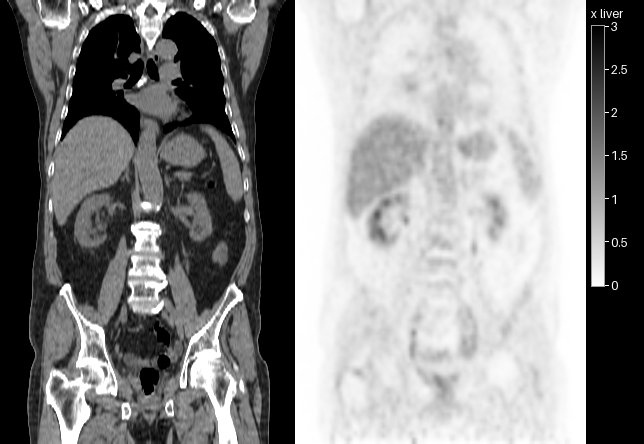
[18F]FDG PET/CT, coronal slice; left: CT; right: PET, darker meaning more uptake.
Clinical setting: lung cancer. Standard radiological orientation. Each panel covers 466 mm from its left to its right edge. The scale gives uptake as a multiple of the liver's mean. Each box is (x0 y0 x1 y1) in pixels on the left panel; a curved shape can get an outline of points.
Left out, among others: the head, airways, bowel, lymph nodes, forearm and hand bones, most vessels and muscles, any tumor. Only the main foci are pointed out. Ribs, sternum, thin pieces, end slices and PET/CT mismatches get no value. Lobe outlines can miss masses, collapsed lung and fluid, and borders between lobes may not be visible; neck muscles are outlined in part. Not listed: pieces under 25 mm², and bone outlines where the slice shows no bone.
The plane lies in the middle of the trunk.
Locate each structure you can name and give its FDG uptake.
Left adrenal gland at (164 175 171 187). Right adrenal gland at (122 166 129 180). The left kidney is at (188 194 212 240), mean uptake 1.0 times the liver's. Right kidney, (75 194 110 246), mean uptake 1.3 times the liver's. Liver (52 116 134 224): mean uptake on this slice 1.0 times the whole liver's mean. The left lower lobe is at outline 199,106 220,106 227,116 228,124 234,134 234,140 232,140 230,133 227,133 226,130 221,130 217,124 211,124 210,121 191,121 190,124 181,124 181,122 186,122 187,119 190,119 194,115 195,109 198,109 and (164 122 176 130), mean uptake 0.2 times the liver's. Right lower lobe (62 84 139 140) and (121 75 126 77): mean uptake 0.3 times the liver's. The right middle lobe is at (73 75 113 90), mean uptake 0.3 times the liver's. Left upper lobe, (163 13 224 108), mean uptake 0.2 times the liver's. Right upper lobe, (75 16 140 77), mean uptake 0.2 times the liver's. Spleen outline 202,125 210,125 211,128 214,128 220,134 220,137 224,138 230,149 233,150 241,178 242,193 240,199 232,199 227,193 221,168 221,159 214,141 206,130 202,130: mean uptake 0.7 times the liver's. The stomach is at (161 134 204 168), mean uptake 0.8 times the liver's. The left atrium is at (134 88 173 115), mean uptake 0.7 times the liver's. Aorta, (137 128 162 205) and (157 41 176 55), mean uptake 0.7 times the liver's. Left iliac vein outline 161,294 171,300 173,309 176,310 179,316 183,331 182,340 177,334 173,319 163,309: mean uptake 0.6 times the liver's. Right iliac vein at (116 303 125 327). Portal and splenic vein at (174 172 190 177). Pulmonary artery, (161 66 179 80), mean uptake 0.6 times the liver's. Right deep back muscles at (133 0 138 2). The left gluteus medius is at (230 303 250 362), mean uptake 0.3 times the liver's. Right gluteus medius (43 297 70 374): mean uptake 0.4 times the liver's. The left gluteus minimus is at (220 316 234 365), mean uptake 0.3 times the liver's. Right gluteus minimus at outline 73,322 75,322 80,331 80,349 73,368 69,368 68,371 60,371 67,365 73,352. Left iliopsoas, outline 174,266 178,266 181,269 188,281 193,294 197,316 200,316 204,310 209,310 210,306 219,297 223,297 215,315 191,337 187,334 178,315 172,296 170,281, mean uptake 0.3 times the liver's. Right iliopsoas, (81 244 124 324), mean uptake 0.4 times the liver's. Left ilium and acetabulum, outline 229,285 235,285 236,290 242,294 242,299 238,299 234,305 231,305 228,312 223,316 217,335 220,355 217,355 216,359 202,359 191,371 189,368 187,384 185,387 180,387 181,372 183,371 184,360 191,338 197,335 198,331 204,328 210,319 216,315 226,296, mean uptake 0.4 times the liver's. Left inferior pubic (ischiopubic) ramus: (165 400 173 415). The right ilium and acetabulum are at outline 64,285 69,285 77,312 88,322 92,322 93,325 98,325 99,328 102,328 105,352 110,368 116,378 116,393 101,393 99,388 103,378 100,372 95,371 94,368 81,368 80,365 77,365 81,349 81,335 76,319 60,293, mean uptake 0.4 times the liver's. Right inferior pubic (ischiopubic) ramus and ischium at (122 403 130 418). Sacrum: (133 306 156 312). The left clavicle is at (194 0 204 8). The right clavicle is at (90 0 101 8). Left femur (191 356 236 443) and (239 381 243 390): mean uptake 0.2 times the liver's. Right femur, (45 363 104 443), mean uptake 0.3 times the liver's. The left humerus is at (227 0 255 24), mean uptake 0.1 times the liver's. Right humerus (38 0 70 27): mean uptake 0.2 times the liver's. Left scapula: (216 3 220 8). The right scapula is at (79 3 87 12) and (61 25 66 27). Vertebrae (parts of 8 levels), (137 0 148 8) and (152 0 173 8) and (133 9 163 33) and (143 34 157 46) and (143 203 148 205) and (136 222 157 227) and (132 228 160 249) and (129 256 164 277) and (129 281 166 299), mean uptake 0.5 times the liver's. The right ribs are at outline 120,6 124,6 125,9 128,9 128,12 131,13 131,15 128,15 127,12 115,12 114,15 107,15 106,18 100,18 99,21 95,22 95,24 95,19 97,18 97,16 101,16 102,13 105,13 106,9 119,9 and (80 31 87 40) and (73 47 80 58) and (69 66 74 77) and (66 88 71 99) and (61 106 66 118) and (56 131 60 143) and (48 163 53 174) and (49 200 51 212). The left ribs are at (165 9 174 18) and (203 22 213 33) and (218 47 224 58) and (221 66 225 74) and (224 84 228 96) and (226 106 231 115) and (232 125 238 137) and (238 147 244 158) and (244 178 247 190).